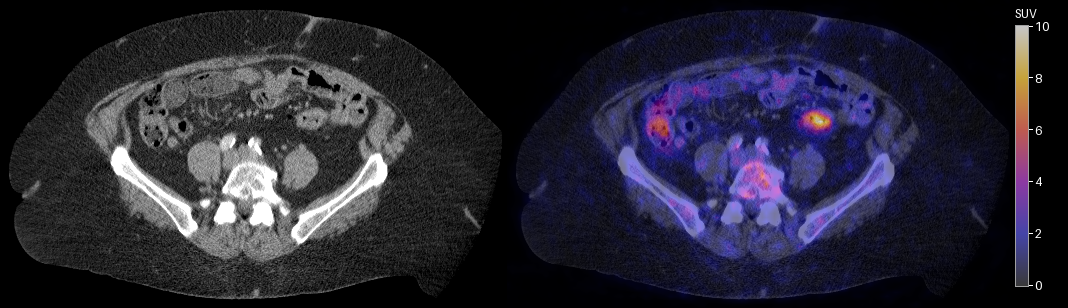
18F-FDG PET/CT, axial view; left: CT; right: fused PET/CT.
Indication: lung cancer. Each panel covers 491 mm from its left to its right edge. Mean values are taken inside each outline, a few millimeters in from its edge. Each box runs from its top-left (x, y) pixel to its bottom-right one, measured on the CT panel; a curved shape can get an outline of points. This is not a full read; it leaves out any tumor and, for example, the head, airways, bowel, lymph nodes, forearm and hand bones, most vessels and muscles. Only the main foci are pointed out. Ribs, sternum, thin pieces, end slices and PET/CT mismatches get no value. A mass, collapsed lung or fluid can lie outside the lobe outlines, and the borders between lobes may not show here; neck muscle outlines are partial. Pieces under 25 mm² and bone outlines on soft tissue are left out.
Level of the iliac crests.
[{"structure": "left common iliac artery", "location": "(248, 139) to (261, 156)"}, {"structure": "right iliac artery", "location": "(220, 134) to (234, 151)"}, {"structure": "left common iliac vein", "location": "(239, 146) to (258, 161)"}, {"structure": "right common iliac vein", "location": "(222, 151) to (238, 170)"}, {"structure": "left deep back muscles", "location": "(249, 226) to (290, 259)", "uptake": "SUVmean 1.0"}, {"structure": "right deep back muscles", "location": "(199, 219) to (239, 256)", "uptake": "SUVmean 1.2"}, {"structure": "left gluteus medius", "location": "(314, 188) to (379, 238)", "uptake": "SUVmean 0.8"}, {"structure": "right gluteus medius", "location": "(117, 179) to (171, 228)", "uptake": "SUVmean 0.9"}, {"structure": "left psoas", "location": "(283, 149) to (316, 187)", "uptake": "SUVmean 1.2"}, {"structure": "left iliacus", "location": "(351, 166) to (361, 179)"}, {"structure": "right psoas", "location": "(188, 142) to (219, 181)", "uptake": "SUVmean 1.3"}, {"structure": "left ilium", "location": "outline (374, 152) (381, 154) (387, 166) (384, 181) (357, 194) (297, 244) (291, 231) (300, 216) (344, 192) (356, 181) (369, 155)", "uptake": "SUVmean 2.1"}, {"structure": "right ilium", "location": "outline (117, 145) (124, 145) (128, 158) (146, 179) (190, 208) (190, 216) (198, 226) (190, 238) (183, 235) (168, 212) (151, 196) (115, 173) (111, 155)", "uptake": "SUVmean 2.1"}, {"structure": "sacrum", "location": "(200, 199) to (210, 207) and (280, 206) to (288, 215)"}, {"structure": "vertebra", "location": "(223, 163) to (278, 202) and (220, 208) to (233, 222) and (251, 208) to (267, 224)", "uptake": "SUVmean 3.6"}]
Further areas of uptake in the abdomen or pelvis: (297, 112) to (323, 129) and (142, 117) to (160, 136); brightest of these: peak above SUV 10, the top of the scale.